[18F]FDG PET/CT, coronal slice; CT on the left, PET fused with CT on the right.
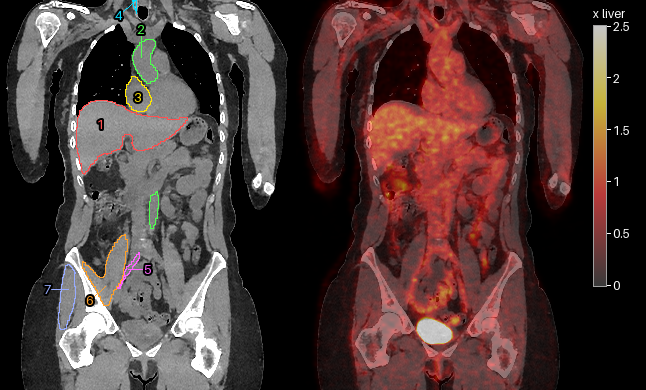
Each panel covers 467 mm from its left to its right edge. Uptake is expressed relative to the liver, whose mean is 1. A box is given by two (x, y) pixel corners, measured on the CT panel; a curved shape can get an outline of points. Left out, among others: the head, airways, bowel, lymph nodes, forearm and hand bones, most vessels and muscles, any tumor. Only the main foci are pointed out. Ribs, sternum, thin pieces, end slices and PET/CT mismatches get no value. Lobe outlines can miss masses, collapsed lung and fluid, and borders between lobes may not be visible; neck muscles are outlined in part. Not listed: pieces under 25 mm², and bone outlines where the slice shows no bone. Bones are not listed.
The plane lies in the middle of the trunk.
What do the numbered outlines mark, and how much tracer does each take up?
1: liver, mean uptake on this slice 1.0 times the whole liver's mean
2: aorta, mean uptake 0.9 times the liver's
3: right atrium, mean uptake 0.9 times the liver's
4: right thyroid lobe
5: right iliac artery
6: right iliopsoas, mean uptake 0.3 times the liver's
7: right gluteus medius, mean uptake 0.3 times the liver's
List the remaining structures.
Urinary bladder: (121, 320)-(162, 344); peak above 2.5 times the liver's mean, the top of the scale
Left lower lobe: (216, 116)-(219, 120)
Right middle lobe: (76, 75)-(127, 111); mean uptake 0.2 times the liver's
Left upper lobe: (161, 22)-(220, 115); mean uptake 0.2 times the liver's
Right upper lobe: (81, 24)-(132, 76); mean uptake 0.2 times the liver's
Pancreas: outline (168, 140) (175, 142) (173, 149) (169, 153) (161, 158) (151, 156) (146, 162) (143, 173) (138, 178) (123, 178) (119, 170) (120, 165) (128, 160) (130, 154) (134, 151) (153, 151); mean uptake 0.8 times the liver's
Stomach: (180, 116)-(207, 144); mean uptake 0.3 times the liver's
Myocardium: outline (168, 74) (179, 77) (190, 86) (196, 102) (193, 113) (186, 116) (168, 114) (159, 105) (155, 90) (160, 92) (166, 105) (178, 114) (183, 114) (192, 106) (188, 90) (179, 81) (173, 80) (166, 84) (163, 83) (161, 76); mean uptake 0.7 times the liver's
Left ventricle: (154, 79)-(191, 113); mean uptake 0.7 times the liver's
Right ventricle: (145, 89)-(167, 114); mean uptake 0.8 times the liver's
Left iliac artery: (151, 246)-(161, 268) and (163, 276)-(168, 293)
Left iliac vein: (141, 246)-(153, 260) and (167, 292)-(174, 309)
Right iliac vein: (130, 242)-(136, 263) and (114, 289)-(119, 303)
Main pulmonary artery: (152, 51)-(168, 74); mean uptake 0.9 times the liver's
Left gluteus medius: (210, 269)-(227, 331); mean uptake 0.3 times the liver's
Left gluteus minimus: (205, 282)-(213, 314) and (211, 321)-(215, 330); mean uptake 0.4 times the liver's
Right gluteus minimus: (68, 274)-(83, 326); mean uptake 0.3 times the liver's
Left iliopsoas: (161, 240)-(209, 309); mean uptake 0.3 times the liver's